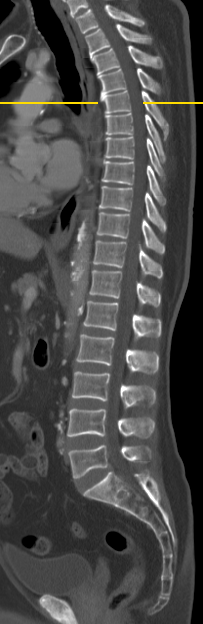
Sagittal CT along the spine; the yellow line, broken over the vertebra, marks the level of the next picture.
The slice is at T5.
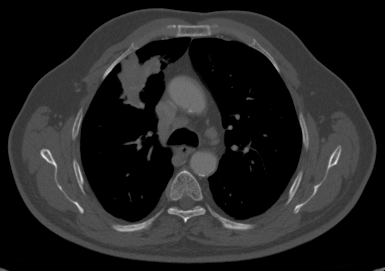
Transverse CT slice, bone window.
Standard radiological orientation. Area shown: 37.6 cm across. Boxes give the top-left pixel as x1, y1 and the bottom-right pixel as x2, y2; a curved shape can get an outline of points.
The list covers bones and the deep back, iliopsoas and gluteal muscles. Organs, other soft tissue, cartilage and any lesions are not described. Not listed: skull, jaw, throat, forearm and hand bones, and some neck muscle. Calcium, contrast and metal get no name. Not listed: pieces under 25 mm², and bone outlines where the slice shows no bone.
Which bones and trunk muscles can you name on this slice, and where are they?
T5: x1=170 y1=170 x2=201 y2=200 and x1=168 y1=207 x2=204 y2=220. The left rib 3 is at x1=250 y1=40 x2=280 y2=73. Left rib 4 at x1=299 y1=115 x2=307 y2=149. The left rib 5 is at x1=285 y1=172 x2=301 y2=205. The left rib 6 is at x1=213 y1=213 x2=249 y2=229. The right rib 3 is at x1=102 y1=44 x2=136 y2=79. The right rib 4 is at x1=73 y1=110 x2=81 y2=140. Right rib 5: x1=74 y1=160 x2=84 y2=194. Right rib 6 at x1=114 y1=217 x2=155 y2=231. Sternum at x1=176 y1=25 x2=209 y2=36. Left scapula at outline 338,146 341,148 341,151 336,164 328,170 325,178 315,193 296,212 294,212 295,207 299,203 306,200 313,192 314,186 323,179 329,157. The right scapula is at outline 42,149 47,149 51,153 57,165 56,177 58,183 64,192 80,205 83,212 58,187 54,178 54,167 41,156. Left paraspinal muscles: x1=190 y1=217 x2=224 y2=239. Right paraspinal muscles at x1=153 y1=217 x2=179 y2=236.